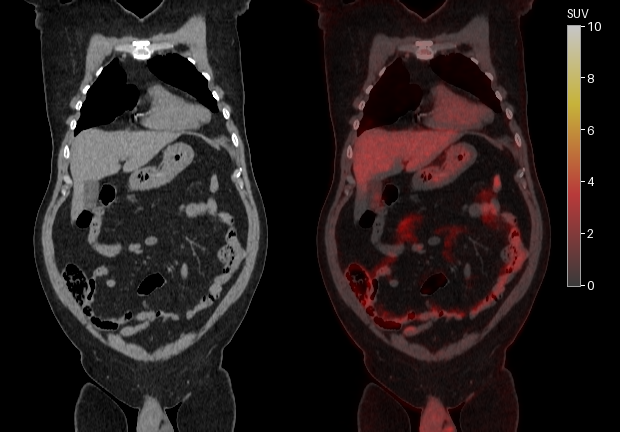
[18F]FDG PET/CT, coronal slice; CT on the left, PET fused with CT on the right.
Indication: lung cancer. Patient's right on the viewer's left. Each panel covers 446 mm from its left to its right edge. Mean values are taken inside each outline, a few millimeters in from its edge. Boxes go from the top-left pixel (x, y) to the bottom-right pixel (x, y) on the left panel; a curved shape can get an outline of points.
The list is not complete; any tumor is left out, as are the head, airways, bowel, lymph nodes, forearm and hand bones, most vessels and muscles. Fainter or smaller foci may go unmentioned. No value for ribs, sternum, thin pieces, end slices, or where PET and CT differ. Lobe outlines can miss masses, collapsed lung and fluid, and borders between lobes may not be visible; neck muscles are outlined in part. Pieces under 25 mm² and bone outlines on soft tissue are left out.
The plane lies in the front part of the trunk.
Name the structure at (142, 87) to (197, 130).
Right ventricle, SUVmean 1.4, below the liver.
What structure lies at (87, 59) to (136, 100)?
Right upper lobe, SUVmean 0.4, well below the liver.
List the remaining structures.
Right ribs: (96, 68) to (101, 76) and (82, 86) to (88, 93) and (76, 101) to (80, 109) and (70, 121) to (75, 128) and (63, 147) to (68, 156)
Sternum: (132, 40) to (151, 58)
Left ribs: (188, 58) to (194, 64) and (202, 73) to (208, 79) and (212, 91) to (218, 100) and (223, 110) to (228, 118) and (232, 135) to (236, 146)
Right middle lobe: (74, 94) to (135, 134); SUVmean 0.4, well below the liver
Stomach: (128, 142) to (193, 190); SUVmean 1.4, below the liver
Myocardium: (187, 105) to (210, 123)
Liver: (70, 128) to (178, 221); SUVmean 2.1
Left upper lobe: (148, 54) to (216, 111); SUVmean 0.4, well below the liver
Gallbladder: (83, 180) to (98, 207); SUVmean 1.1, below the liver